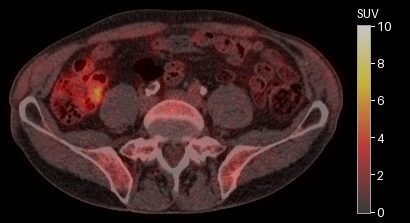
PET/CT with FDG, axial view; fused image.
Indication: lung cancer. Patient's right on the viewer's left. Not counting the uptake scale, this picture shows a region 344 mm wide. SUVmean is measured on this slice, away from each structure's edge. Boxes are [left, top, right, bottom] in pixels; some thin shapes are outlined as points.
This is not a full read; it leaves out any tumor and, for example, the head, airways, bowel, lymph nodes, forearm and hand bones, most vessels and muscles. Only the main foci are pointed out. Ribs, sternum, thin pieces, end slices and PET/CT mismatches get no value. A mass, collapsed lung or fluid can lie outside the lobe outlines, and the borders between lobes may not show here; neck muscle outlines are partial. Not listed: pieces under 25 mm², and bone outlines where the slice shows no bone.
Pelvis.
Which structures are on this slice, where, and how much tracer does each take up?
[{"structure": "left iliac artery", "location": "[189, 83, 207, 94]"}, {"structure": "right iliac artery", "location": "[145, 82, 159, 94]"}, {"structure": "left iliac vein", "location": "[168, 89, 202, 107]", "uptake": "mean SUV 1.3"}, {"structure": "right iliac vein", "location": "[138, 95, 154, 111]"}, {"structure": "left paraspinal muscles", "location": "[183, 171, 217, 208]", "uptake": "mean SUV 0.7"}, {"structure": "right paraspinal muscles", "location": "[134, 169, 170, 208]", "uptake": "mean SUV 0.5"}, {"structure": "left gluteus medius", "location": "outline 311,131 316,132 316,136 304,155 262,178 241,181 241,172 258,157", "uptake": "mean SUV 0.7"}, {"structure": "right gluteus medius", "location": "outline 28,128 99,169 104,174 104,184 46,161 29,141", "uptake": "mean SUV 0.8"}, {"structure": "left psoas muscle", "location": "[208, 86, 250, 127]", "uptake": "mean SUV 0.8"}, {"structure": "left iliacus muscle", "location": "outline 300,111 305,111 301,122 284,136 270,141 237,141 246,132 282,128", "uptake": "mean SUV 0.6"}, {"structure": "right psoas muscle", "location": "[101, 86, 137, 125]", "uptake": "mean SUV 0.7"}, {"structure": "right iliacus muscle", "location": "[54, 126, 108, 144]", "uptake": "mean SUV 0.7"}, {"structure": "left iliac bone", "location": "outline 315,100 321,100 327,108 324,124 252,156 237,174 234,188 224,199 221,198 218,169 232,149 237,145 265,146 284,139 302,122", "uptake": "mean SUV 1.6"}, {"structure": "right iliac bone", "location": "outline 28,95 33,95 43,119 58,136 84,149 110,146 116,152 131,177 127,202 121,201 111,190 105,172 94,162 21,119 20,103", "uptake": "mean SUV 1.5"}, {"structure": "sacrum", "location": "outline 155,134 168,137 158,142 157,148 172,169 177,168 185,156 189,145 188,140 183,139 185,136 188,139 210,137 225,147 218,148 220,151 214,156 197,158 197,161 189,159 176,176 160,167 156,159 141,159 139,156 134,159 121,153 120,149 131,140 149,139", "uptake": "mean SUV 1.6"}, {"structure": "vertebra", "location": "[145, 100, 202, 127]", "uptake": "mean SUV 2.5"}]
There is increased uptake outside the named organs at [91, 85, 102, 101] (SUV up to 5.9 here).